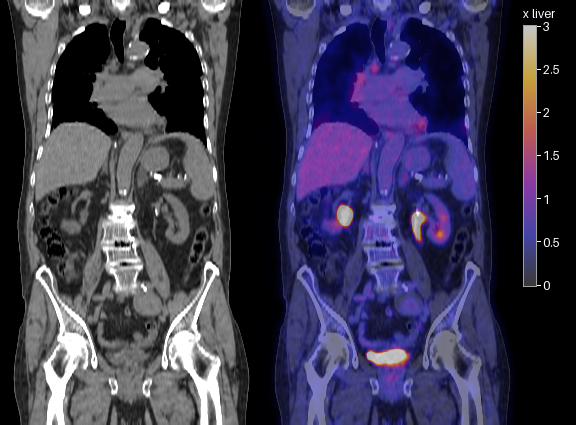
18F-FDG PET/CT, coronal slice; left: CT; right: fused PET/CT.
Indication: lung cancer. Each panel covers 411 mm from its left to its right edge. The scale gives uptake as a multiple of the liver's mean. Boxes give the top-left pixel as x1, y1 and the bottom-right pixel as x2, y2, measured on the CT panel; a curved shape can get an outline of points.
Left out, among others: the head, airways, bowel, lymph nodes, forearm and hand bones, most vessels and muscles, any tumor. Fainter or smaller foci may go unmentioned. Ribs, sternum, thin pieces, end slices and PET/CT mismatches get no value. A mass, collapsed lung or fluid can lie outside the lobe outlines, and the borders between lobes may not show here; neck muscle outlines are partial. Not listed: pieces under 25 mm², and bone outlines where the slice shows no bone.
The plane lies in the middle of the trunk.
Left adrenal gland: x1=138 y1=169 x2=148 y2=186. Right adrenal gland: x1=101 y1=159 x2=107 y2=174. Urinary bladder, x1=107 y1=347 x2=126 y2=365 and x1=134 y1=347 x2=146 y2=358, peak above 3 times the liver's mean, the top of the scale. The left kidney is at x1=164 y1=194 x2=189 y2=243, mean uptake 1.2 times the liver's. Right kidney at x1=62 y1=222 x2=80 y2=233. Liver x1=35 y1=122 x2=110 y2=202: here 1.0 times the whole liver's mean. Left lower lobe, x1=166 y1=119 x2=205 y2=143, mean uptake 0.6 times the liver's. Right lower lobe x1=52 y1=109 x2=116 y2=133: mean uptake 0.7 times the liver's. The right middle lobe is at x1=53 y1=91 x2=95 y2=118, mean uptake 0.5 times the liver's. Left upper lobe, x1=141 y1=19 x2=202 y2=124, mean uptake 0.2 times the liver's. The right upper lobe is at x1=53 y1=25 x2=108 y2=99, mean uptake 0.4 times the liver's. Pancreas x1=160 y1=178 x2=184 y2=190: mean uptake 0.7 times the liver's. The spleen is at x1=172 y1=131 x2=214 y2=199, mean uptake 0.7 times the liver's. The stomach is at x1=141 y1=147 x2=168 y2=171, mean uptake 0.7 times the liver's. The myocardium is at x1=153 y1=116 x2=162 y2=127. Left atrium, x1=109 y1=94 x2=152 y2=124, mean uptake 0.8 times the liver's. The aorta is at x1=117 y1=134 x2=142 y2=193 and x1=126 y1=41 x2=148 y2=58, mean uptake 0.7 times the liver's. Left iliac artery at x1=141 y1=281 x2=152 y2=296 and x1=163 y1=306 x2=167 y2=315. Right iliac artery at x1=93 y1=297 x2=103 y2=299. The right external iliac artery is at x1=88 y1=316 x2=91 y2=321. The left iliac vein is at x1=135 y1=291 x2=142 y2=296. The left external iliac vein is at x1=160 y1=312 x2=164 y2=321. The right iliac vein is at x1=103 y1=281 x2=110 y2=296 and x1=92 y1=306 x2=99 y2=324. Pulmonary artery, x1=95 y1=69 x2=151 y2=99, mean uptake 0.8 times the liver's. The left gluteus medius is at x1=210 y1=278 x2=231 y2=346, mean uptake 0.3 times the liver's. Right gluteus medius x1=26 y1=281 x2=44 y2=358: mean uptake 0.3 times the liver's. The left gluteus minimus is at x1=198 y1=297 x2=215 y2=349, mean uptake 0.3 times the liver's. Right gluteus minimus, x1=40 y1=294 x2=58 y2=352, mean uptake 0.4 times the liver's. Left iliopsoas, outline 141,241 146,241 147,244 150,244 159,261 162,262 164,274 167,278 170,300 173,300 176,294 189,294 202,278 203,283 197,296 194,297 189,305 182,308 175,318 171,318 168,300 159,296 149,280 144,256 141,252, mean uptake 0.3 times the liver's. The right iliopsoas is at outline 96,247 99,253 99,274 96,286 88,300 84,318 79,318 71,308 68,308 59,299 57,291 63,297 69,297 70,300 74,300 75,297 79,296 82,290 86,262, mean uptake 0.3 times the liver's. Left ilium and acetabulum outline 206,262 211,262 211,265 218,269 218,274 214,275 208,287 195,322 197,333 200,334 199,340 196,340 195,343 188,336 187,340 181,340 177,346 173,346 167,359 168,365 163,368 162,359 165,337 174,319 200,293 204,283: mean uptake 0.4 times the liver's. Left inferior pubic (ischiopubic) ramus: x1=142 y1=378 x2=151 y2=396. Right ilium and acetabulum outline 41,266 49,269 53,290 58,299 84,322 96,356 95,368 93,368 91,356 86,355 82,346 77,346 76,343 60,343 58,340 61,325 56,309 45,287 36,277: mean uptake 0.4 times the liver's. The right inferior pubic (ischiopubic) ramus is at x1=108 y1=378 x2=117 y2=393. Left clavicle at x1=159 y1=3 x2=168 y2=11. Right clavicle at x1=80 y1=6 x2=89 y2=15. Left femur x1=169 y1=337 x2=221 y2=424: mean uptake 0.2 times the liver's. Right femur, x1=44 y1=341 x2=88 y2=424, mean uptake 0.3 times the liver's. The left humerus is at x1=201 y1=0 x2=225 y2=11, mean uptake 0.1 times the liver's. Right humerus x1=25 y1=0 x2=54 y2=18: mean uptake 0.1 times the liver's. Vertebrae (parts of six levels), x1=112 y1=0 x2=129 y2=5 and x1=119 y1=6 x2=124 y2=8 and x1=108 y1=206 x2=133 y2=221 and x1=102 y1=225 x2=133 y2=243 and x1=103 y1=244 x2=138 y2=265 and x1=111 y1=266 x2=141 y2=290, mean uptake 0.7 times the liver's. Right ribs: x1=74 y1=28 x2=83 y2=36 and x1=58 y1=44 x2=64 y2=52 and x1=51 y1=66 x2=55 y2=74 and x1=48 y1=81 x2=52 y2=90 and x1=45 y1=94 x2=50 y2=102 and x1=48 y1=109 x2=52 y2=118 and x1=45 y1=125 x2=50 y2=136 and x1=37 y1=147 x2=41 y2=158 and x1=31 y1=172 x2=33 y2=186 and x1=30 y1=203 x2=33 y2=215. Left ribs at x1=162 y1=19 x2=170 y2=27 and x1=186 y1=34 x2=192 y2=40 and x1=196 y1=47 x2=201 y2=55 and x1=201 y1=62 x2=206 y2=71 and x1=203 y1=81 x2=207 y2=90 and x1=204 y1=97 x2=208 y2=105 and x1=204 y1=116 x2=207 y2=127 and x1=206 y1=137 x2=211 y2=152 and x1=213 y1=169 x2=216 y2=180 and x1=213 y1=203 x2=216 y2=211.
Increased uptake in or close to the urinary bladder lies at x1=105 y1=350 x2=145 y2=365; peak above 3 times the liver's mean, the top of the scale. Increased uptake in or close to the left kidney lies at x1=177 y1=231 x2=180 y2=236; peak uptake 2.1 times the liver's mean.
A focus of increased uptake lies in the chest, right of the midline, at x1=98 y1=78 x2=101 y2=80; peak uptake 1.5 times the liver's mean.
Further areas of uptake in the abdomen or pelvis: x1=75 y1=206 x2=91 y2=224 and x1=150 y1=212 x2=164 y2=240; highest among them: peak above 3 times the liver's mean, the top of the scale.